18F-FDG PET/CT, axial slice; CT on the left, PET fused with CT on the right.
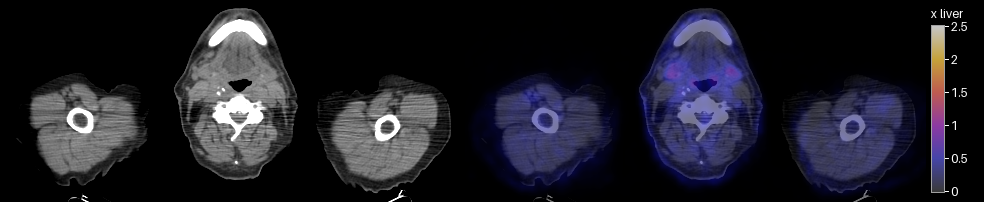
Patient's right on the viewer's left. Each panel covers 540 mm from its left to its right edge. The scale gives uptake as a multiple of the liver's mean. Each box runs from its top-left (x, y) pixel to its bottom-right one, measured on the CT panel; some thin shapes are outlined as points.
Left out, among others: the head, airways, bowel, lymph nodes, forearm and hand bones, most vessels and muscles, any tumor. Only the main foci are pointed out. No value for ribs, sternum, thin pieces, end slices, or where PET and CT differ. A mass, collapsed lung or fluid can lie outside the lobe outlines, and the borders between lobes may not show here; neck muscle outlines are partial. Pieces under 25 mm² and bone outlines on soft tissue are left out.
Level of the middle cervical spine.
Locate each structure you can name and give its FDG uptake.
[{"structure": "left humerus", "location": "(375, 115) to (399, 140)", "uptake": "mean uptake 0.2 times the liver's"}, {"structure": "right humerus", "location": "(67, 108) to (93, 133)", "uptake": "mean uptake 0.3 times the liver's"}, {"structure": "cervical vertebra", "location": "(213, 97) to (264, 140)", "uptake": "mean uptake 0.3 times the liver's"}]